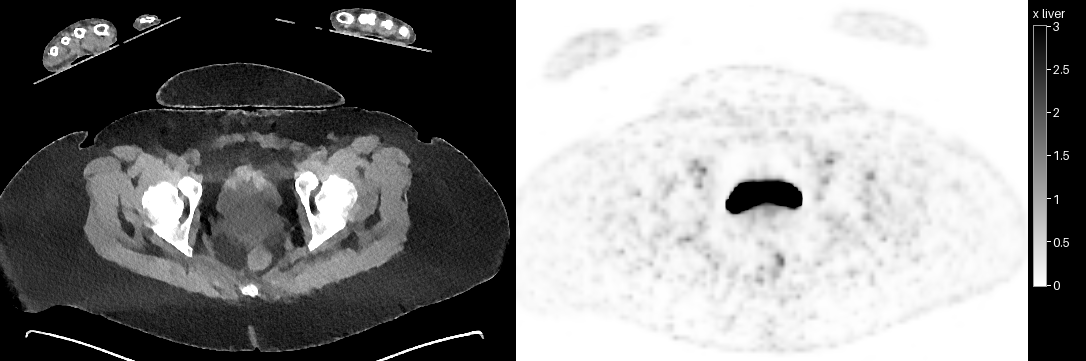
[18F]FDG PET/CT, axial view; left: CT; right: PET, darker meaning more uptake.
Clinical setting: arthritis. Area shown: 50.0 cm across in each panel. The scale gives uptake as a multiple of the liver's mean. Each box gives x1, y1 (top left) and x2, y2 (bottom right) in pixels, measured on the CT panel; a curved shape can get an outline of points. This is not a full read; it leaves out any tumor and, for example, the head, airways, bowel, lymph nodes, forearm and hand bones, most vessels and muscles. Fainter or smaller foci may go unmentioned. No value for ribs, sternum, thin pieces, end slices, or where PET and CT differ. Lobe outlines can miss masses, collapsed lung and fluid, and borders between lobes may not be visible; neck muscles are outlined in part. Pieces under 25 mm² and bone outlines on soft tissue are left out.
Pelvis.
| Structure | Location | Uptake |
|---|---|---|
| urinary bladder | x1=216 y1=165 x2=278 y2=213 | peak above 3 times the liver's mean, the top of the scale |
| left external iliac or femoral artery | x1=317 y1=149 x2=327 y2=159 | - |
| right external iliac or femoral artery | x1=167 y1=154 x2=176 y2=162 | - |
| left external iliac or femoral vein | x1=303 y1=154 x2=317 y2=170 | - |
| right external iliac or femoral vein | x1=175 y1=158 x2=188 y2=171 | - |
| left gluteus maximus | outline 400,220 404,223 404,239 399,248 385,259 324,282 305,293 294,296 274,293 275,283 306,261 357,248 385,234 | mean uptake 0.2 times the liver's |
| right gluteus maximus | outline 94,221 121,246 138,254 207,269 230,294 228,297 209,296 118,264 101,254 92,242 | mean uptake 0.2 times the liver's |
| left gluteus medius | x1=366 y1=174 x2=402 y2=237 | mean uptake 0.2 times the liver's |
| right gluteus medius | x1=89 y1=180 x2=130 y2=240 | mean uptake 0.2 times the liver's |
| left gluteus minimus | x1=358 y1=169 x2=377 y2=223 | mean uptake 0.4 times the liver's |
| right gluteus minimus | x1=121 y1=203 x2=143 y2=233 | - |
| left iliopsoas | x1=317 y1=148 x2=359 y2=174 | mean uptake 0.2 times the liver's |
| right iliopsoas | x1=137 y1=155 x2=171 y2=176 | mean uptake 0.1 times the liver's |
| left hip bone around the acetabulum | outline 308,171 318,180 309,194 312,212 337,217 344,223 338,232 314,250 308,248 313,238 312,228 293,182 298,174 | mean uptake 0.5 times the liver's |
| right hip bone around the acetabulum | outline 186,177 194,177 203,185 189,223 186,239 191,248 189,256 179,252 153,230 153,226 169,222 186,207 187,197 176,189 176,185 | mean uptake 0.5 times the liver's |
| coccyx or lowest sacrum | x1=242 y1=283 x2=257 y2=295 | - |
| left femur | x1=316 y1=174 x2=358 y2=219 | mean uptake 0.2 times the liver's |
| right femur | x1=141 y1=182 x2=183 y2=225 | mean uptake 0.2 times the liver's |
Increased uptake in or close to the urinary bladder lies at x1=210 y1=180 x2=285 y2=213; peak above 3 times the liver's mean, the top of the scale.